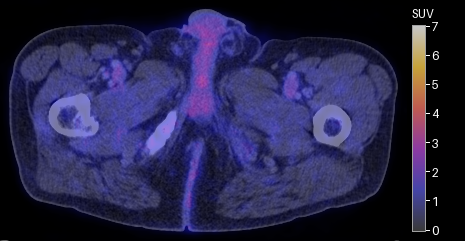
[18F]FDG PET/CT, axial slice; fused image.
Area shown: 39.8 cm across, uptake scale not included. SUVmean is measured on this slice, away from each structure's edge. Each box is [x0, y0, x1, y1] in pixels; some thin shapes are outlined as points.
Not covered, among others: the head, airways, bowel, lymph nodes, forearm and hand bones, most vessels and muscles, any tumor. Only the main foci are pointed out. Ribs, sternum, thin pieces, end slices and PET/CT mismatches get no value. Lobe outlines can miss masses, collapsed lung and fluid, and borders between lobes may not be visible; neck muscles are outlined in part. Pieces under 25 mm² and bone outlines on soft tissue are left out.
Pelvic level.
Anatomy and uptake:
Left gluteus maximus: [221, 156, 356, 215]; SUVmean 0.6
Right gluteus maximus: [40, 146, 156, 206]; SUVmean 0.7
Right inferior pubic (ischiopubic) ramus and ischium: [147, 110, 176, 154]; SUVmean 1.5
Left femur: [313, 104, 351, 145]; SUVmean 0.9
Right femur: [49, 93, 97, 136]; SUVmean 1.1